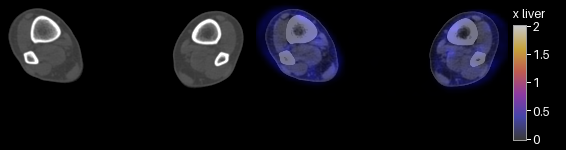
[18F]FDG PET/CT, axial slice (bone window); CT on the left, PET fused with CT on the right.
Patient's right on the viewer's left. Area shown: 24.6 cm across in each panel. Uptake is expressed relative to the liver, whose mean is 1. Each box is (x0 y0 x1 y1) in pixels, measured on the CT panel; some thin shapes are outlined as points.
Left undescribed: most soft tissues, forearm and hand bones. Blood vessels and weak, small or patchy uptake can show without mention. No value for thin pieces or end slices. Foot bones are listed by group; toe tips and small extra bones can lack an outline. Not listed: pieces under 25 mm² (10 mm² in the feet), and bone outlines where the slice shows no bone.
Lower legs.
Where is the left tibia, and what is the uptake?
At (191 18 221 45); mean uptake 0.1 times the liver's.
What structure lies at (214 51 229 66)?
Left fibula.
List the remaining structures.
Right fibula: (23 50 38 64)
Right tibia: (30 15 60 43); mean uptake 0.1 times the liver's